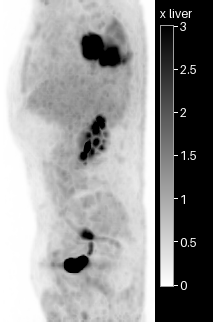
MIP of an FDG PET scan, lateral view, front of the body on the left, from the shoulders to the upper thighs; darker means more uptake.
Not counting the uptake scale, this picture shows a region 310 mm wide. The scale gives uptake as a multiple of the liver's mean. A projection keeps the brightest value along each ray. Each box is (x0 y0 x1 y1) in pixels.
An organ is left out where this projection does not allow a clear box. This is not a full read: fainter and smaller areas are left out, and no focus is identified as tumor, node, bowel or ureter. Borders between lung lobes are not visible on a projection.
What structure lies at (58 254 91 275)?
Urinary bladder, peak above 3 times the liver's mean, the top of the scale.
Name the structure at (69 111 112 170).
Kidney region, peak above 3 times the liver's mean, the top of the scale.
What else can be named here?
Liver: (25 69 126 137); projected value about 1.1 x the liver's mean
Increased uptake at the level of the chest covers (78 19 132 70) (peak above 3 times the liver's mean, the top of the scale).
Further areas of uptake project over the abdomen or pelvis at (79 229 94 240) and (87 241 93 255); highest among them: peak above 3 times the liver's mean, the top of the scale.